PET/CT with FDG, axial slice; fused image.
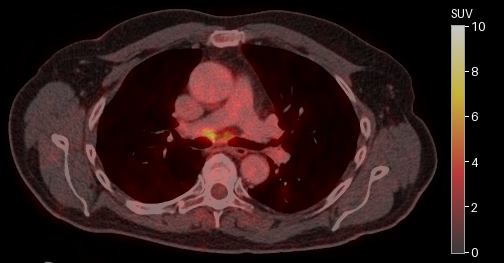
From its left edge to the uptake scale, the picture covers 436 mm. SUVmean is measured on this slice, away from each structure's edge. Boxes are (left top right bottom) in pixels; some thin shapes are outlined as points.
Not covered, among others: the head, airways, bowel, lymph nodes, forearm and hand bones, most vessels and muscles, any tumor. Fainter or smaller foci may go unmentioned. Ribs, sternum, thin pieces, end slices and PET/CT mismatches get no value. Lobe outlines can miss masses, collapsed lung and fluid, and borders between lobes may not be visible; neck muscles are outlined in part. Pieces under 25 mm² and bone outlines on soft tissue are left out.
Thoracic level.
The left lower lobe is at (249 155 347 213), SUVmean 0.8. Right lower lobe (132 151 204 202): SUVmean 1.0. Left upper lobe, (243 46 358 160), SUVmean 0.6. The right upper lobe is at (97 49 201 196), SUVmean 0.7. Aorta, (189 61 233 102) and (240 155 268 183), SUVmean 2.4. The pulmonary artery is at outline 242,77 250,84 254,113 271,127 273,145 287,154 287,160 279,160 263,150 236,122 204,133 186,133 186,127 222,106, SUVmean 2.5. The left deep back muscles are at (222 211 262 231), SUVmean 1.1. Right deep back muscles (172 208 211 228): SUVmean 1.5. The left scapula is at outline 378,166 386,167 387,172 371,183 366,201 346,215 333,229 337,220 345,212 354,209 363,201 371,172. The right scapula is at outline 54,134 65,137 68,142 69,178 75,192 84,200 88,214 85,213 84,204 74,193 66,178 65,153 52,140. Sternum: (210 30 243 46). Vertebrae (parts of two levels), (205 154 233 168) and outline 206,167 215,172 230,171 234,167 231,190 235,197 251,204 253,210 249,213 233,205 215,208 203,203 182,213 179,208 186,200 205,191 and (214 211 221 225), SUVmean 1.5. Right ribs at (89 98 104 128) and (86 144 94 163) and (95 171 111 191) and outline 199,177 203,181 202,190 188,196 174,208 173,213 137,213 128,205 128,201 159,204 174,200 194,187. The left ribs are at (336 77 355 100) and (360 118 368 139) and (356 147 365 168) and (314 178 350 213) and (235 180 247 196).
A focus of increased uptake lies in the chest, near the midline, next to the pulmonary artery, at (202 129 233 142); peak SUV 6.5 in this picture.